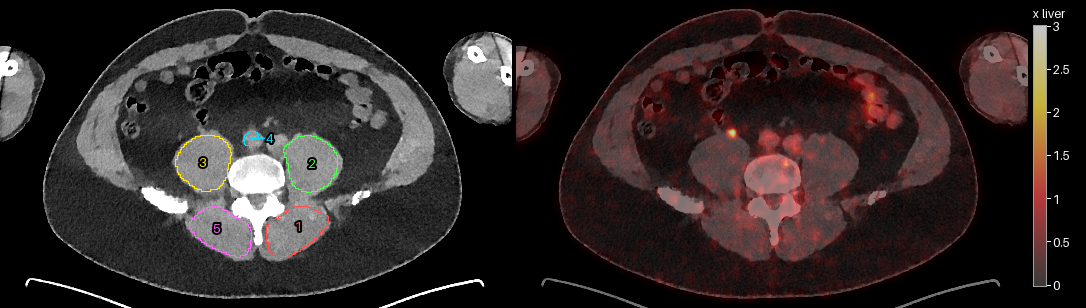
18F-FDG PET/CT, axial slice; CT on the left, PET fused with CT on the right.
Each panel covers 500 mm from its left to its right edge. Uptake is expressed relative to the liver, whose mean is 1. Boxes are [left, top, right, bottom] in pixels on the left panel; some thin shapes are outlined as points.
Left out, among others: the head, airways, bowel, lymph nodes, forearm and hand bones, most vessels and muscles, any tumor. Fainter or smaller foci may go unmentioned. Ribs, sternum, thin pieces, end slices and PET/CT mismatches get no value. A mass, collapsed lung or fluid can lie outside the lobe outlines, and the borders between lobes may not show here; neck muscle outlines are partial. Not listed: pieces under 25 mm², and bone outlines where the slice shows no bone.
Level of the iliac crests.
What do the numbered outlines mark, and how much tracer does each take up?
1: left deep back muscles, mean uptake 0.3 times the liver's
2: left psoas, mean uptake 0.2 times the liver's
3: right psoas, mean uptake 0.2 times the liver's
4: inferior vena cava
5: right deep back muscles, mean uptake 0.3 times the liver's
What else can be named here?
Left ilium: [339, 186, 374, 208]
Right ilium: [135, 183, 188, 216]; mean uptake 0.3 times the liver's
Vertebrae (parts of two levels): [227, 155, 284, 193] and [267, 197, 284, 211] and outline 242,198 255,212 263,211 269,200 278,211 261,223 260,243 255,243 252,221 248,217 236,216 and [232, 198, 240, 214]; mean uptake 0.5 times the liver's
There is increased uptake outside the named organs at [214, 130, 219, 135] (peak over 3 x liver, where the scale ends).